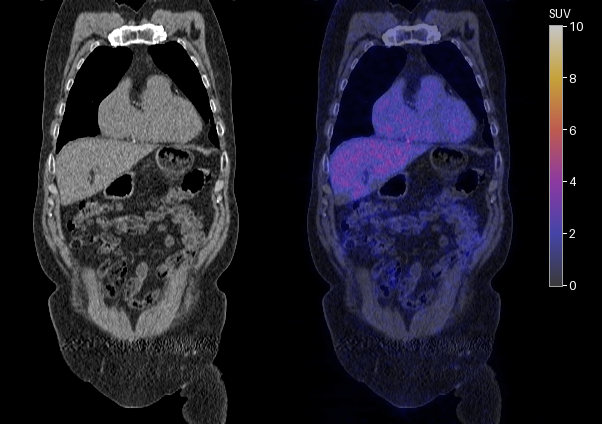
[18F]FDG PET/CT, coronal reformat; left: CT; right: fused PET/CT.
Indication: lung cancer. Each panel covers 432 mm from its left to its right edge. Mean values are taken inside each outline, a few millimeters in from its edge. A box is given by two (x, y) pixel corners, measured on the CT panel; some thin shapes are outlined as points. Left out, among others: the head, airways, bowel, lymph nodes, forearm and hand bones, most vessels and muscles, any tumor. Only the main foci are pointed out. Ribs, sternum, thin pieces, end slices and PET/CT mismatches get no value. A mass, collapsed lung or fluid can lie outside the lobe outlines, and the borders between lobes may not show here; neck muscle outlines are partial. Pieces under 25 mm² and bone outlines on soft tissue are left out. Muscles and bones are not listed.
The plane lies in the front part of the trunk.
| Structure | Location | Uptake |
|---|---|---|
| liver | (56, 139)-(156, 203) | SUVmean 2.5 |
| right middle lobe | (56, 92)-(108, 151) | SUVmean 0.5, well below the liver |
| left upper lobe | outline (167, 43) (180, 45) (196, 68) (212, 114) (210, 119) (202, 117) (202, 114) (195, 108) (194, 103) (186, 97) (169, 75) (157, 67) (153, 61) (148, 49) (153, 45) (166, 45) and (209, 126)-(217, 145) | SUVmean 0.5, well below the liver |
| right upper lobe | (67, 47)-(131, 102) | SUVmean 0.5, well below the liver |
| stomach | (155, 146)-(193, 175) and (103, 171)-(135, 198) and (144, 159)-(150, 166) | SUVmean 0.4, well below the liver |
| myocardium | (155, 96)-(201, 142) | SUVmean 1.6, below the liver |
| right atrium | (98, 84)-(133, 136) | SUVmean 2.2, similar to the liver |
| left ventricle | (167, 103)-(196, 136) | SUVmean 2.2, similar to the liver |
| right ventricle | (124, 81)-(171, 142) | SUVmean 2.2, similar to the liver |
| pulmonary artery | (150, 77)-(166, 83) | - |